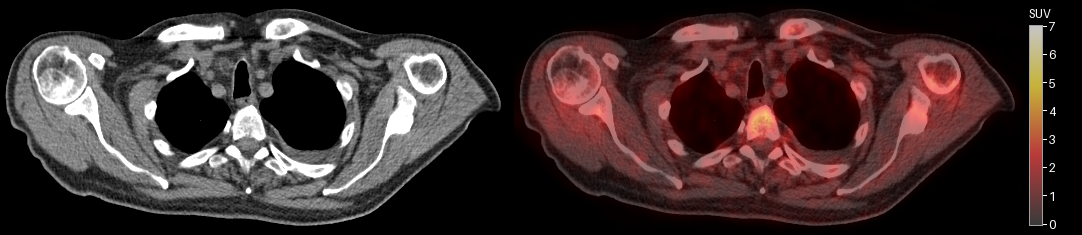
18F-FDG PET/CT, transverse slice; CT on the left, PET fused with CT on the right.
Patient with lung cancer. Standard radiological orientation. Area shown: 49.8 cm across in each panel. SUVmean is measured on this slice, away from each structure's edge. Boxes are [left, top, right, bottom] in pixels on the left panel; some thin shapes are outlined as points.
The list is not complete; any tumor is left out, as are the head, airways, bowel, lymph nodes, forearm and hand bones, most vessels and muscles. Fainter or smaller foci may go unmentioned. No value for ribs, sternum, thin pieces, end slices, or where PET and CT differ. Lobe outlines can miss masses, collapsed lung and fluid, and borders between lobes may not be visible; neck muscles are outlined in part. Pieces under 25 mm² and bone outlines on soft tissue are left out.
Thoracic level.
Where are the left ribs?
At [294, 51, 318, 68] and [337, 84, 351, 100] and [341, 124, 353, 145] and outline 270,143 282,155 297,163 332,167 318,176 305,174 293,166 287,168 277,158.
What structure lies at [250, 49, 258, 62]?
Left thyroid lobe.
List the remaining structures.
Left scapula: outline 399,88 411,93 416,103 408,130 387,139 379,159 349,185 348,191 325,193 324,189 344,186 376,159 390,113 398,102; SUVmean 1.9
Right thyroid lobe: [228, 61, 233, 67]
Left upper lobe: [260, 62, 344, 149]; SUVmean 0.5
Left humerus: [404, 53, 446, 93]; SUVmean 1.9
Right deep back muscles: [208, 161, 240, 187]; SUVmean 0.8
Right clavicle: [158, 24, 222, 41]; SUVmean 1.5
Vertebrae (parts of three levels): [238, 107, 256, 113] and [232, 111, 265, 140] and [226, 147, 253, 174] and [256, 148, 267, 157] and [210, 155, 227, 165] and [266, 159, 285, 174]; SUVmean 2.9
Right humerus: [33, 46, 86, 104]; SUVmean 1.3
Left clavicle: [267, 19, 309, 39]; SUVmean 2.0
Right ribs: [167, 60, 193, 81] and [145, 103, 156, 118] and [226, 122, 229, 131] and [155, 140, 173, 153] and [181, 146, 218, 166]
Right upper lobe: [157, 73, 228, 150]; SUVmean 0.6
Left deep back muscles: [252, 165, 282, 192]; SUVmean 1.1
Right scapula: outline 87,85 94,91 98,103 100,129 105,141 133,165 160,174 167,183 165,187 141,171 130,169 111,153 82,115 65,111 65,106 and [89, 54, 103, 68]; SUVmean 1.9